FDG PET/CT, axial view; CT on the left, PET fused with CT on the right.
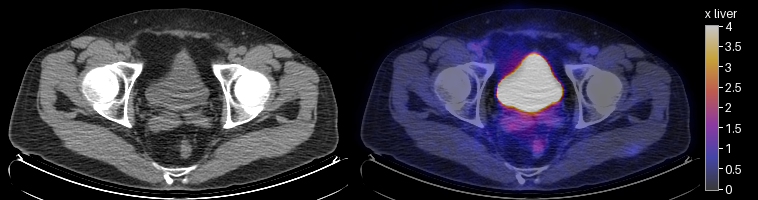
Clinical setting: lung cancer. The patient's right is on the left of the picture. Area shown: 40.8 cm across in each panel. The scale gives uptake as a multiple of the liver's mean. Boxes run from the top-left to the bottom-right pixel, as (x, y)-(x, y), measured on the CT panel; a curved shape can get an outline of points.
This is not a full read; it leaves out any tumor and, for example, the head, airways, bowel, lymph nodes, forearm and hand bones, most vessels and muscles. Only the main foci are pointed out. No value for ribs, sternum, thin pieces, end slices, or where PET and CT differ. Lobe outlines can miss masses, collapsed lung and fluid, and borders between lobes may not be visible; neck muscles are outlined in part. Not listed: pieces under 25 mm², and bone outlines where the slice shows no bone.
The slice passes through the pelvis.
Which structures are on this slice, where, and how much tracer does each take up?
On this slice:
Urinary bladder: (146, 51)-(208, 109); peak above 4 times the liver's mean, the top of the scale
Left external iliac or femoral artery: (237, 46)-(246, 54)
Right external iliac or femoral artery: (115, 43)-(123, 50)
Left external iliac or femoral vein: (228, 50)-(236, 60)
Right external iliac or femoral vein: (122, 47)-(131, 57)
Left gluteus maximus: (194, 124)-(310, 180); mean uptake 0.3 times the liver's
Right gluteus maximus: (50, 119)-(155, 180); mean uptake 0.4 times the liver's
Left gluteus medius: (277, 88)-(312, 125); mean uptake 0.3 times the liver's
Right gluteus medius: (38, 69)-(68, 118); mean uptake 0.4 times the liver's
Left gluteus minimus: (267, 77)-(292, 114); mean uptake 0.4 times the liver's
Right gluteus minimus: (62, 85)-(88, 110)
Left iliopsoas: (239, 47)-(274, 67); mean uptake 0.4 times the liver's
Right iliopsoas: (86, 40)-(119, 61); mean uptake 0.5 times the liver's
Left ilium and acetabulum: (215, 64)-(262, 128); mean uptake 0.3 times the liver's
Right ilium and acetabulum: (94, 62)-(139, 126); mean uptake 0.5 times the liver's
Coccyx or lowest sacrum: outline (153, 163) (167, 169) (195, 167) (184, 174) (172, 175) (170, 177) (171, 182) (169, 183) (165, 179) (163, 172) (156, 168)
Left femur: (235, 71)-(269, 106); mean uptake 0.1 times the liver's
Right femur: (82, 67)-(117, 102); mean uptake 0.2 times the liver's